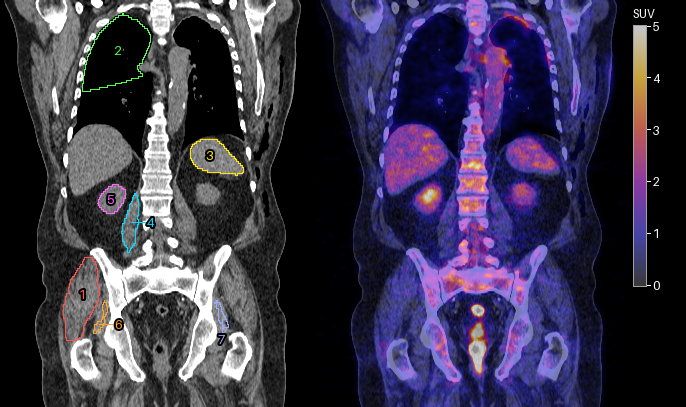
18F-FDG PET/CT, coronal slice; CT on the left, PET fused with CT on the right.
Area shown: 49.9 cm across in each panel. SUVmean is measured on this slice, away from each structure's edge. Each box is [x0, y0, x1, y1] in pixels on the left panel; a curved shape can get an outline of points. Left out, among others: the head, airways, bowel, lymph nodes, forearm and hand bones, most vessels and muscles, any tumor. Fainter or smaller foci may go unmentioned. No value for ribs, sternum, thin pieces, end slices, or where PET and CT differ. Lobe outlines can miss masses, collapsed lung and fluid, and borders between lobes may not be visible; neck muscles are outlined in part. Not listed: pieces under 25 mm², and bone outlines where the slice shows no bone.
The plane lies in the back part of the trunk.
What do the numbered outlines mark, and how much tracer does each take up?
1: right gluteus medius, mean SUV 0.8
2: upper lobe of the right lung, mean SUV 0.4, well below the liver
3: spleen, mean SUV 2.0, similar to the liver
4: right psoas muscle, mean SUV 0.9
5: right kidney, mean SUV 3.3, above the liver
6: right gluteus minimus
7: left gluteus minimus
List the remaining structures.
Left kidney: [196, 182, 219, 203]; mean SUV 2.4, similar to the liver
Liver: [68, 126, 131, 194]; mean SUV 2.1
Lower lobe of the left lung: [182, 69, 243, 147]; mean SUV 0.4, well below the liver
Lower lobe of the right lung: [73, 75, 151, 153]; mean SUV 0.4, well below the liver
Upper lobe of the left lung: [173, 17, 232, 82]; mean SUV 0.5, well below the liver
Aorta: [167, 47, 187, 134]; mean SUV 1.8, similar to the liver
Left gluteus medius: [221, 257, 255, 331]; mean SUV 0.7
Left psoas muscle: [173, 189, 195, 243]; mean SUV 1.0
Left iliacus muscle: [202, 261, 210, 273]
Left iliac bone, acetabulum and ischium: outline 225,244 231,250 226,262 219,270 211,293 210,312 215,323 215,338 205,347 203,359 192,369 190,376 183,380 178,373 190,352 192,332 200,312 199,306 194,301 197,281 199,280 200,272 205,281 209,281 213,277 214,255; mean SUV 1.5
Right iliac bone, acetabulum and ischium: outline 93,248 102,249 109,263 121,272 121,288 123,289 123,297 126,303 120,309 119,314 128,330 130,348 135,365 144,375 140,382 130,378 127,369 120,365 115,351 111,346 108,346 104,338 106,326 110,322 110,296 108,295 108,289 99,264 90,252; mean SUV 1.6
Sacrum: [122, 264, 196, 301]; mean SUV 2.1
Left clavicle: [213, 0, 221, 3]
Right clavicle: [91, 0, 101, 7]
Left femur: [221, 332, 251, 380]; mean SUV 0.8
Right femur: [71, 339, 99, 380]; mean SUV 0.8
Left humerus: [244, 0, 274, 16]; mean SUV 0.6
Right humerus: [35, 0, 66, 22]; mean SUV 0.6
Left scapula: [245, 9, 263, 44] and [255, 60, 263, 115] and [229, 0, 235, 8]; mean SUV 1.4
Right scapula: [49, 15, 65, 33] and [52, 88, 57, 113] and [76, 2, 82, 14]; mean SUV 0.9
Vertebrae (parts of 14 levels): [153, 0, 167, 3] and [150, 2, 170, 16] and [152, 19, 168, 31] and [157, 32, 164, 35] and [158, 39, 164, 42] and [154, 103, 161, 106] and [149, 107, 165, 121] and [147, 120, 166, 138] and [145, 139, 168, 153] and [143, 156, 170, 172] and [141, 174, 171, 192] and [141, 197, 171, 215] and [143, 218, 154, 230] and [162, 218, 171, 226] and [168, 238, 177, 247] and [143, 240, 151, 250] and [134, 253, 151, 265] and [169, 255, 182, 265] and [155, 266, 167, 269]; mean SUV 2.6
Right ribs: [117, 4, 132, 12] and [142, 4, 147, 8] and [96, 19, 107, 27] and [89, 34, 95, 40] and [83, 45, 89, 52] and [79, 58, 84, 65] and [77, 71, 81, 82] and [74, 88, 79, 98] and [71, 107, 76, 117] and [68, 128, 71, 142] and [63, 154, 67, 166] and [61, 188, 65, 196]
Left ribs: [185, 2, 198, 8] and [207, 15, 218, 22] and [221, 26, 228, 35] and [228, 39, 234, 46] and [232, 53, 237, 59] and [233, 66, 239, 74] and [236, 81, 241, 91] and [238, 98, 242, 110] and [240, 120, 245, 132] and [247, 148, 249, 158] and [250, 180, 254, 190]
On PET there is increased uptake at [107, 189, 117, 202], in or next to the right kidney (peak above the display maximum of SUV 5).
Focal uptake in the chest, left of the midline, next to the upper lobe of the left lung and the aorta, at [190, 60, 193, 65]: SUV up to 3.9 here. A focus of increased uptake lies in the chest, left of the midline, next to the upper lobe of the left lung, at [197, 17, 203, 20]; SUV up to 3.2 here. A focus of increased uptake lies in the chest, left of the midline, next to the upper lobe of the left lung and a left rib, at [205, 21, 210, 25]; SUV up to 3.1 here.
There is also increased uptake at [152, 323, 169, 372] and [155, 306, 167, 316] (highest among them: peak above the display maximum of SUV 5).